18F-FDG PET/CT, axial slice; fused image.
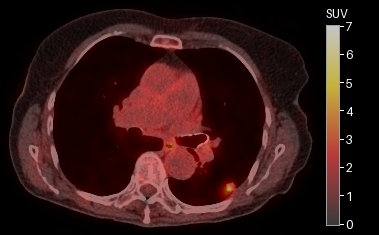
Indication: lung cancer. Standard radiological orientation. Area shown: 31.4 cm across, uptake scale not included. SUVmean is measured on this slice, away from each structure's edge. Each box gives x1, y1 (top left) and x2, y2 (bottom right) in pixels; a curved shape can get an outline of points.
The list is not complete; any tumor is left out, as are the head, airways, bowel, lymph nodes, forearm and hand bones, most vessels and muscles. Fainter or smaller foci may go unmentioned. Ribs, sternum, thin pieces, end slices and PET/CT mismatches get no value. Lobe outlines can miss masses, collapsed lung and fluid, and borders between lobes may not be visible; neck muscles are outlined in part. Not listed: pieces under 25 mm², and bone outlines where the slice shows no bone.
The slice passes through the chest.
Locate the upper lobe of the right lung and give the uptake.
At x1=53 y1=37 x2=164 y2=152; mean SUV 0.5.
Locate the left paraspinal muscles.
At x1=152 y1=205 x2=175 y2=219.
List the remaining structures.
Sternum: x1=151 y1=35 x2=182 y2=48
Left ribs: x1=228 y1=49 x2=257 y2=82 and x1=265 y1=108 x2=271 y2=125 and x1=262 y1=131 x2=266 y2=149 and x1=248 y1=162 x2=257 y2=182 and outline 166,181 171,193 186,205 206,206 227,200 229,202 221,210 185,212 165,194 163,186
Lower lobe of the left lung: x1=168 y1=157 x2=244 y2=204; mean SUV 0.8
Upper lobe of the left lung: x1=176 y1=49 x2=264 y2=176; mean SUV 0.5
Left scapula: x1=247 y1=144 x2=284 y2=193
Right paraspinal muscles: x1=121 y1=202 x2=141 y2=216
Aorta: x1=142 y1=63 x2=174 y2=95 and x1=165 y1=148 x2=195 y2=179; mean SUV 1.8
Vertebrae (parts of two levels): outline 145,153 152,153 160,159 164,171 161,192 174,203 178,212 170,212 157,199 148,201 158,192 151,182 138,188 144,199 133,198 120,207 115,205 135,189 136,162 and x1=144 y1=205 x2=149 y2=222
Pulmonary artery: x1=118 y1=73 x2=197 y2=128 and x1=202 y1=146 x2=212 y2=159; mean SUV 1.9
Right ribs: x1=74 y1=33 x2=109 y2=64 and x1=48 y1=93 x2=55 y2=110 and x1=48 y1=117 x2=52 y2=135 and x1=51 y1=146 x2=57 y2=169 and outline 132,176 134,185 131,190 111,204 93,201 78,192 101,197 117,194 126,188
Lower lobe of the right lung: x1=58 y1=128 x2=161 y2=195; mean SUV 0.6
Right scapula: x1=29 y1=145 x2=57 y2=192